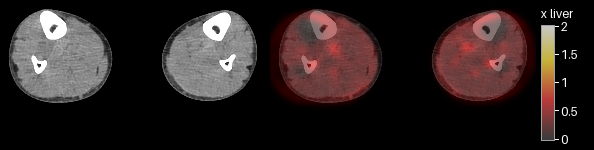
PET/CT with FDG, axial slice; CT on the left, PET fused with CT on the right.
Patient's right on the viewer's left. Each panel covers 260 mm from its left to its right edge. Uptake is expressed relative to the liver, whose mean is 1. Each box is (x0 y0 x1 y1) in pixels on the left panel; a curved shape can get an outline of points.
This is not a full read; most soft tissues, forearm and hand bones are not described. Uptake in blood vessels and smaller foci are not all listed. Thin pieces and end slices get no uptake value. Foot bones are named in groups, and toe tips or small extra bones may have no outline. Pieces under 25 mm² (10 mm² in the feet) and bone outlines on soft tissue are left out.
Lower legs.
Anatomy and uptake:
- Left fibula: (220 54 234 70)
- Right fibula: (31 56 46 73)
- Left tibia: (203 12 230 40); about 0.2 x liver
- Right tibia: (39 10 66 39); about 0.3 x liver